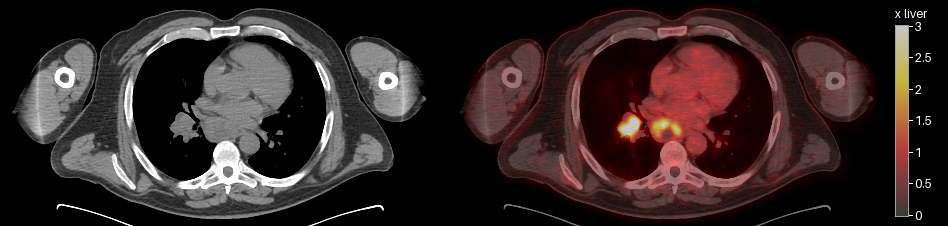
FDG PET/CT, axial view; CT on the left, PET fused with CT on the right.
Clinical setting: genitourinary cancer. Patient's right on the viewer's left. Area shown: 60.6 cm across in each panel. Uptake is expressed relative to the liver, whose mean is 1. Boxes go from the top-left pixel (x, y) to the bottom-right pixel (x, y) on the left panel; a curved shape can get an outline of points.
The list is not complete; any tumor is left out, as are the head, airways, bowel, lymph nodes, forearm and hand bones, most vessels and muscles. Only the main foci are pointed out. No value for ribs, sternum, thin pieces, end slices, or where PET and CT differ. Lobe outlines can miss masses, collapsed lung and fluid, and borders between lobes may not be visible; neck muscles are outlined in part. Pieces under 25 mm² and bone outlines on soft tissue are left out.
The slice passes through the chest.
On this slice:
- Left lower lobe: (248, 126) to (321, 178); mean uptake 0.3 times the liver's
- Right lower lobe: (135, 118) to (214, 179); mean uptake 0.3 times the liver's
- Right middle lobe: (133, 39) to (226, 124); mean uptake 0.2 times the liver's
- Left upper lobe: (246, 36) to (324, 128); mean uptake 0.2 times the liver's
- Myocardium: (249, 63) to (292, 108); mean uptake 0.9 times the liver's
- Left atrium: (217, 99) to (259, 124); mean uptake 0.9 times the liver's
- Right atrium: (203, 61) to (222, 90); mean uptake 0.8 times the liver's
- Left ventricle: (249, 81) to (251, 89)
- Right ventricle: (230, 45) to (276, 76); mean uptake 0.8 times the liver's
- Aorta: (216, 73) to (246, 95) and (238, 134) to (259, 154); mean uptake 0.9 times the liver's
- Left deep back muscles: (231, 184) to (264, 196); mean uptake 0.4 times the liver's
- Right deep back muscles: (192, 184) to (224, 199); mean uptake 0.4 times the liver's
- Left humerus: (378, 72) to (397, 89); mean uptake 0.2 times the liver's
- Right humerus: (54, 67) to (74, 87); mean uptake 0.3 times the liver's
- Right scapula: outline (113, 156) (115, 157) (119, 167) (134, 185) (134, 188) (131, 188) (117, 174) (112, 160)
- Sternum: (210, 26) to (239, 37)
- Vertebrae (parts of two levels): (202, 142) to (256, 188) and (226, 185) to (229, 192); mean uptake 0.7 times the liver's
- Right ribs: (147, 36) to (165, 55) and (125, 81) to (132, 127) and outline (134, 146) (142, 152) (161, 180) (151, 175) (141, 164) (135, 153) and outline (213, 164) (215, 167) (214, 171) (198, 187) (182, 188) (177, 185) (180, 182) (189, 181) (203, 175)
- Left ribs: (281, 33) to (292, 44) and outline (316, 61) (323, 69) (328, 80) (329, 91) (322, 83) (316, 66) and (320, 112) to (332, 151) and outline (241, 162) (257, 174) (272, 179) (289, 178) (299, 173) (303, 175) (293, 183) (283, 186) (262, 184) (241, 169)
There is a focus of increased uptake in the chest, right of the midline, next to the right lower lobe (peak above 3 times the liver's mean, the top of the scale), at (171, 115) to (193, 138). There is a focus of increased uptake in the chest, near the midline (peak above 3 times the liver's mean, the top of the scale), at (204, 118) to (234, 136).